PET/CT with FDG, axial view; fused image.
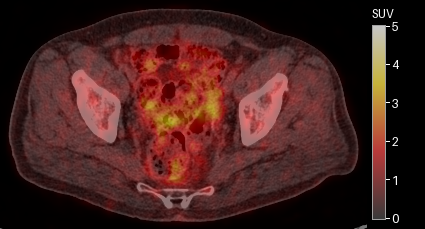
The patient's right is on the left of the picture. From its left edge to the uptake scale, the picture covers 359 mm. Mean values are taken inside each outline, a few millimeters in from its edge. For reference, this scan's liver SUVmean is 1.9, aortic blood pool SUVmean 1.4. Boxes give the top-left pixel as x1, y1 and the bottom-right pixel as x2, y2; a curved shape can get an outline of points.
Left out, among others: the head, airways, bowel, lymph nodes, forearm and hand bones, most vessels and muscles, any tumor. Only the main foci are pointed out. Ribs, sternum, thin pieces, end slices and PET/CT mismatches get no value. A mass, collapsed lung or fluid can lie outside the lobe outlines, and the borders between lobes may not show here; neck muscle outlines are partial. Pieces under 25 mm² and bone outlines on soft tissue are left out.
Pelvis.
Urinary bladder: x1=210 y1=97 x2=216 y2=105. Left external iliac artery at x1=227 y1=70 x2=237 y2=78. The right external iliac artery is at x1=119 y1=63 x2=127 y2=70. The left external iliac vein is at x1=222 y1=77 x2=234 y2=93. The right external iliac vein is at x1=127 y1=70 x2=135 y2=82. The left gluteus maximus is at outline 329,145 338,145 340,153 331,166 235,203 219,203 216,199 224,188 259,165, SUVmean 0.5. The right gluteus maximus is at outline 28,133 53,150 117,171 140,199 137,203 124,203 106,193 38,169 25,150, SUVmean 0.5. Left gluteus medius, x1=269 y1=70 x2=334 y2=153, SUVmean 0.7. The right gluteus medius is at x1=31 y1=67 x2=69 y2=146, SUVmean 0.6. Left gluteus minimus outline 299,70 304,73 300,106 283,132 272,138 270,136 289,98 293,73: SUVmean 0.9. The right gluteus minimus is at outline 58,63 66,71 70,101 89,133 71,126 53,98 51,74, SUVmean 0.8. Left iliopsoas x1=233 y1=50 x2=289 y2=95: SUVmean 0.7. Right iliopsoas, x1=71 y1=48 x2=124 y2=95, SUVmean 0.7. The left ilium is at x1=239 y1=73 x2=286 y2=144, SUVmean 1.2. The right ilium is at x1=71 y1=70 x2=120 y2=141, SUVmean 1.1. Sacrum outline 141,182 157,190 178,188 195,193 207,187 212,193 193,195 186,207 181,206 181,198 172,198 172,206 167,207 155,193 138,190 136,186: SUVmean 0.5.